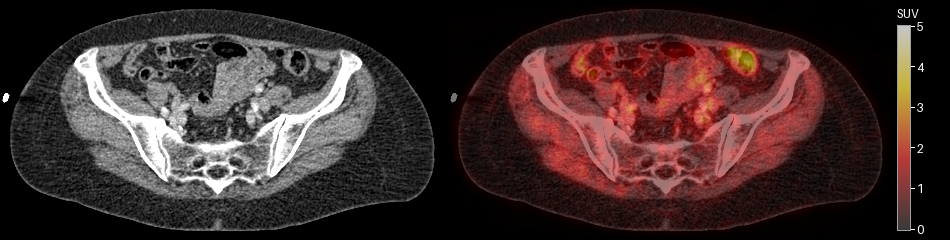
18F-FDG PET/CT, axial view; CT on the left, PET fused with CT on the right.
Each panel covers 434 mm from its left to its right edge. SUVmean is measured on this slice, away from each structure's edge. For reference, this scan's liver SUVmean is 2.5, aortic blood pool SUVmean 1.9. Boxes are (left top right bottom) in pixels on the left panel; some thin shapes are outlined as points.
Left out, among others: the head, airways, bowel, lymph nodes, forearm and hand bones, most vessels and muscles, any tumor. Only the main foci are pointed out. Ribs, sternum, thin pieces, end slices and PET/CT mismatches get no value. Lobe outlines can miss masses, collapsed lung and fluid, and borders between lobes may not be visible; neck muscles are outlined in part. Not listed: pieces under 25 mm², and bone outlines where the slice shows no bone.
Pelvic level.
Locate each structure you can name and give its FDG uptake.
| Structure | Location | Uptake |
|---|---|---|
| left iliac artery | (256 83 262 91) | - |
| right iliac artery | (162 108 168 115) | - |
| left iliac vein | (257 97 270 110) | - |
| right iliac vein | (171 100 181 111) | - |
| left deep back muscles | (228 183 252 198) | SUVmean 0.7 |
| right deep back muscles | (182 182 212 198) | SUVmean 0.8 |
| left gluteus maximus | outline 330,146 341,148 341,156 335,162 306,173 281,190 266,190 268,183 297,160 | SUVmean 1.0 |
| right gluteus maximus | outline 94,145 130,157 167,183 175,195 154,192 97,164 89,155 89,148 | SUVmean 1.5 |
| left gluteus medius | outline 360,80 370,83 373,107 358,135 333,139 299,151 308,132 317,123 336,116 353,102 | SUVmean 1.2 |
| right gluteus medius | (66 96 135 151) | SUVmean 1.4 |
| left gluteus minimus | (322 88 352 118) | - |
| right gluteus minimus | outline 77,76 84,83 88,98 101,108 105,115 92,110 82,101 76,84 | - |
| left iliopsoas | outline 336,69 339,71 335,87 324,101 310,110 289,113 281,105 266,99 265,92 273,86 287,86 290,98 296,99 305,92 318,89 | SUVmean 0.8 |
| right iliopsoas | (103 80 168 115) | SUVmean 1.0 |
| left ilium | outline 342,54 353,54 361,60 361,65 345,82 341,102 307,126 290,159 275,175 269,175 282,117 285,114 304,114 330,96 339,79 | SUVmean 1.0 |
| right ilium | outline 92,48 96,49 96,70 105,93 134,116 156,120 155,136 164,157 165,179 143,159 128,126 92,101 88,83 74,65 77,57 | SUVmean 1.2 |
| sacrum | (157 119 281 193) | SUVmean 1.0 |